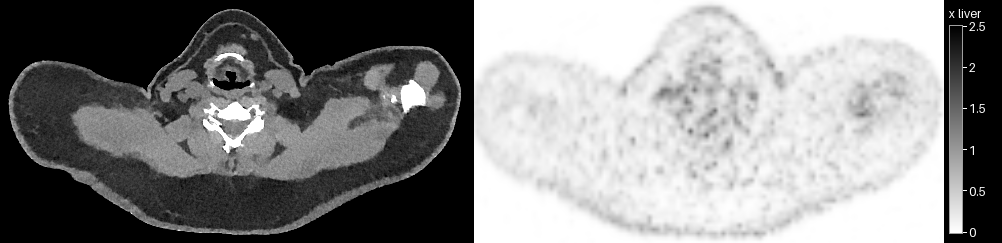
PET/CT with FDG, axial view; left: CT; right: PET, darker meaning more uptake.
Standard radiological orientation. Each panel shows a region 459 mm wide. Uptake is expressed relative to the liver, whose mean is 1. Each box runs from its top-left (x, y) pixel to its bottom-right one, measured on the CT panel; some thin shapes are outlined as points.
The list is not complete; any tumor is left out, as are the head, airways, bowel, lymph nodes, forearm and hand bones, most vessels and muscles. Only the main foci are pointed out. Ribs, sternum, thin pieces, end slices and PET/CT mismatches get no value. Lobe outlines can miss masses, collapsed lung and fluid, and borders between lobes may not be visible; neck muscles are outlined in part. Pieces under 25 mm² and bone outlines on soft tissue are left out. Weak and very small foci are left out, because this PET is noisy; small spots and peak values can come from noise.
The slice passes through the middle of the neck.
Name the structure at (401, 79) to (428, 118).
Left scapula, about 0.5 x liver.
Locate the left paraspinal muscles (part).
At (254, 149) to (262, 155).
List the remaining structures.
Left clavicle: (370, 91) to (396, 106)
Cervical vertebrae (parts of two levels): (220, 104) to (248, 121) and (206, 105) to (214, 112) and (255, 105) to (262, 113) and (205, 116) to (217, 126) and (249, 118) to (262, 126) and outline (203, 121) (211, 127) (219, 128) (232, 142) (236, 141) (249, 127) (257, 127) (260, 124) (263, 126) (257, 132) (246, 133) (240, 141) (242, 146) (237, 149) (234, 146) (229, 146) (227, 152) (224, 152) (223, 147) (226, 141) (223, 136) (217, 130) (203, 126); about 0.8 x liver